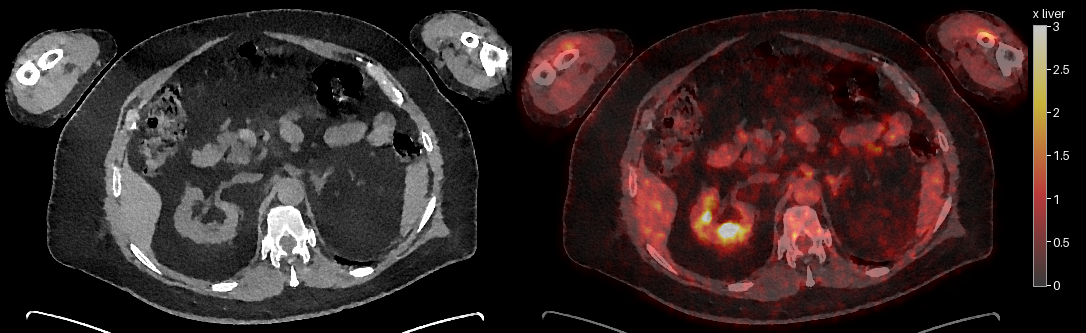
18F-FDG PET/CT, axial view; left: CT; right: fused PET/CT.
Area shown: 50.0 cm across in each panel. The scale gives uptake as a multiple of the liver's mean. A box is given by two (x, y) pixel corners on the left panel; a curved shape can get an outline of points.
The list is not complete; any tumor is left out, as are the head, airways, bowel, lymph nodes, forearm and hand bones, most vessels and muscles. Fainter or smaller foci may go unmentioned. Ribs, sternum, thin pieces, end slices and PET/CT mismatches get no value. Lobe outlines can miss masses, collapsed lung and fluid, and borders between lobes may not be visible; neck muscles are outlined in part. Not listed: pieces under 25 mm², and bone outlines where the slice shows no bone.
Abdomen.
Structures:
- Left adrenal: (312, 167)-(332, 191)
- Right kidney: (173, 187)-(237, 243); about 1.7 x liver
- Liver: (121, 162)-(160, 251); mean uptake on this slice 1.0 times the whole liver's mean
- Lower lobe of the left lung: (336, 258)-(350, 263)
- Pancreas: (216, 130)-(248, 161); about 0.6 x liver
- Spleen: (402, 164)-(427, 234); about 0.9 x liver
- Aorta: (278, 178)-(303, 203); about 0.9 x liver
- IVC: (236, 173)-(258, 181)
- Left paraspinal muscles: (298, 259)-(347, 286); about 0.3 x liver
- Right paraspinal muscles: (240, 267)-(287, 298); about 0.3 x liver
- Vertebrae (parts of two levels): (267, 205)-(309, 266) and (290, 273)-(297, 284); about 0.9 x liver
- Right ribs: (114, 168)-(120, 196) and (262, 244)-(268, 257) and (132, 245)-(162, 275) and (213, 282)-(237, 290)
- Left ribs: (394, 90)-(402, 104) and (423, 133)-(431, 152) and (417, 199)-(434, 232) and (307, 231)-(314, 245) and (349, 268)-(372, 276)
Increased uptake in or close to the right kidney lies at (185, 209)-(194, 223) and (201, 223)-(229, 240); brightest of these: peak above the display maximum of 3 x liver.